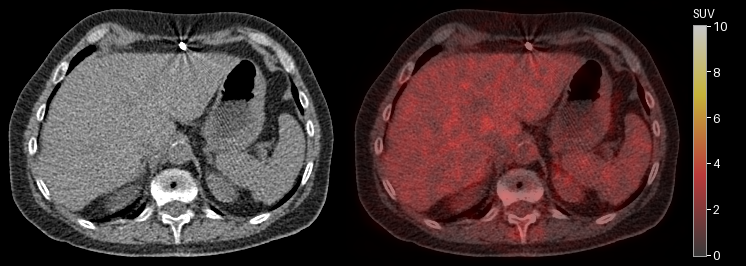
[18F]FDG PET/CT, transverse slice; left: CT; right: fused PET/CT.
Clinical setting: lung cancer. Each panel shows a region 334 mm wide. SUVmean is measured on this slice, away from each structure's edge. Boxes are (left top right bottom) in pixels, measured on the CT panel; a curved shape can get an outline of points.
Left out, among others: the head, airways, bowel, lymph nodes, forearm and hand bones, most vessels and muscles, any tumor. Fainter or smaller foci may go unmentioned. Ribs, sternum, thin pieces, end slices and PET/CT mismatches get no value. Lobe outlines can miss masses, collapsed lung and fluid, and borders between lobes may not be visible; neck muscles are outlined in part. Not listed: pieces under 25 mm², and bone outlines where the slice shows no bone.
Abdomen.
Left adrenal gland: (204 148 212 163). Right adrenal gland: (139 161 146 174). Left kidney, (205 172 237 201), SUVmean 1.9. Right kidney: (107 187 135 207). The liver is at (41 53 240 209), SUVmean 2.2. Left lower lobe: (279 185 297 204) and (293 87 300 106). The right middle lobe is at (71 47 92 63). The spleen is at (216 113 304 203), SUVmean 2.0. Stomach, (202 58 266 150), SUVmean 1.1. Aorta, (168 141 192 163), SUVmean 1.8. The inferior vena cava is at (147 135 160 154). Portal and splenic vein: (259 148 264 155). The left deep back muscles are at (184 219 244 243), SUVmean 1.1. Right deep back muscles (104 222 170 241): SUVmean 1.3. Vertebra: (151 187 197 204) and (162 215 189 243). Right ribs: (54 64 66 81) and (37 104 44 118) and (28 138 36 152) and (37 179 47 198) and (144 208 151 216) and (77 219 93 227). Left ribs at (299 91 307 106) and (307 121 312 135) and (302 162 312 183) and (207 210 220 217) and (251 213 269 223).